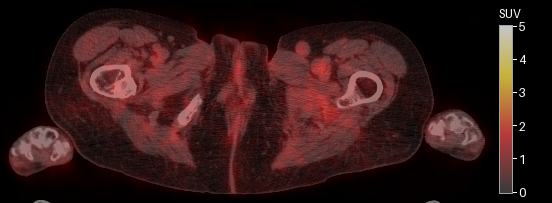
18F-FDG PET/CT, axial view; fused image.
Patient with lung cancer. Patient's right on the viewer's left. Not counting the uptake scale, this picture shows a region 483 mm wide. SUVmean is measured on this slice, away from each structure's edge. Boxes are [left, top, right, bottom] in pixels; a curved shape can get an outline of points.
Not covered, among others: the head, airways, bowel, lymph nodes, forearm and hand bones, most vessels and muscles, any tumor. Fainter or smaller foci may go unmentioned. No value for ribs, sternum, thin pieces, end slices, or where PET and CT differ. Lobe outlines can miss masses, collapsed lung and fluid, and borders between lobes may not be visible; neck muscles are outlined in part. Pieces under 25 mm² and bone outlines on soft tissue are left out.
Pelvis.
Left gluteus maximus, [275, 113, 363, 166], SUVmean about 0.8. Right gluteus maximus, [107, 102, 190, 162], SUVmean about 0.8. Right iliopsoas at [132, 62, 137, 71]. Right inferior pubic (ischiopubic) ramus and ischium: [175, 92, 200, 126]. Left femur, [337, 70, 382, 108], SUVmean about 0.8. The right femur is at [89, 64, 136, 98], SUVmean about 1.0.